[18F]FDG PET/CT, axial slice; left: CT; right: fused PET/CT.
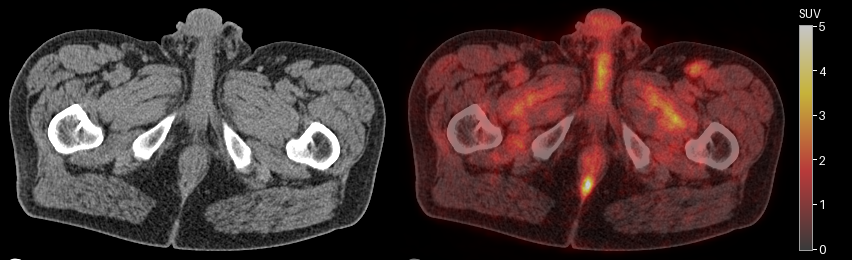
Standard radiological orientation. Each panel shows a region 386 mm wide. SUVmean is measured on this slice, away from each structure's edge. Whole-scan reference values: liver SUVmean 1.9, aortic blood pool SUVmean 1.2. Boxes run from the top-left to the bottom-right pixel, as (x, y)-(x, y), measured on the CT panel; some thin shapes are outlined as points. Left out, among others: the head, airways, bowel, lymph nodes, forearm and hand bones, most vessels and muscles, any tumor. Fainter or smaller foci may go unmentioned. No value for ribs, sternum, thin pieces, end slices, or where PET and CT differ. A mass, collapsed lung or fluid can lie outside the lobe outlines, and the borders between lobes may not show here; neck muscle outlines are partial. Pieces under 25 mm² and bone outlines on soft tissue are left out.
The slice passes through the pelvis.
Left gluteus maximus, (209, 182)-(337, 230), SUVmean 0.5. Right gluteus maximus (39, 158)-(149, 220): SUVmean 0.5. The left inferior pubic (ischiopubic) ramus and ischium are at (223, 124)-(250, 169), SUVmean 0.8. Right inferior pubic (ischiopubic) ramus and ischium, (133, 117)-(173, 159), SUVmean 0.6. The left femur is at (287, 122)-(339, 169), SUVmean 0.6. Right femur (48, 104)-(102, 153): SUVmean 0.7.
Further areas of uptake in the abdomen or pelvis: (185, 180)-(191, 189); peak above SUV 5, the top of the scale.